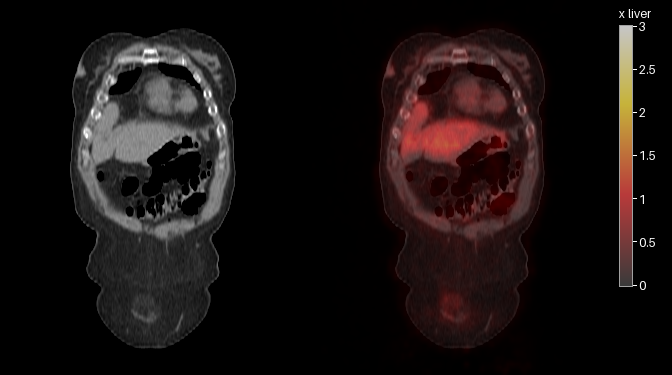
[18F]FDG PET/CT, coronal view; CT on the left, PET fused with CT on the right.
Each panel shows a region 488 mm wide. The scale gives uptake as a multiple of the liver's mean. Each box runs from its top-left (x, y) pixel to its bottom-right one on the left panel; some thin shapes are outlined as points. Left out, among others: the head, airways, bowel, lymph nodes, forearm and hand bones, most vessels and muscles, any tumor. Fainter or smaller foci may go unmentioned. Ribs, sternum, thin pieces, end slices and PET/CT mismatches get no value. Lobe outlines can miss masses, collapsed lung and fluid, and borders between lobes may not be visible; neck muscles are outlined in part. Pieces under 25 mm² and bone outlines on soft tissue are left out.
The plane lies in the front part of the trunk.
| Structure | Location | Uptake |
|---|---|---|
| liver | (91, 103) to (185, 161) | here 0.9 times the whole liver's mean |
| right middle lobe | (111, 72) to (138, 93) | - |
| left upper lobe | outline (161, 62) (162, 66) (174, 66) (175, 69) (186, 69) (198, 86) (192, 83) (191, 80) (186, 80) (185, 77) (179, 77) (178, 74) (167, 74) (166, 71) (162, 71) (159, 68) | - |
| stomach | (143, 134) to (200, 165) | mean uptake 0.4 times the liver's |
| myocardium | (183, 94) to (196, 108) | - |
| right ventricle | (148, 81) to (183, 111) | - |
| sternum | (142, 47) to (158, 65) | - |
| right ribs | (106, 75) to (112, 83) and (97, 94) to (106, 102) and (91, 109) to (99, 118) and (84, 128) to (89, 136) | - |
| left ribs | (183, 59) to (187, 65) and (194, 75) to (199, 80) and (204, 91) to (210, 99) and (208, 106) to (216, 115) and (217, 125) to (224, 133) | - |